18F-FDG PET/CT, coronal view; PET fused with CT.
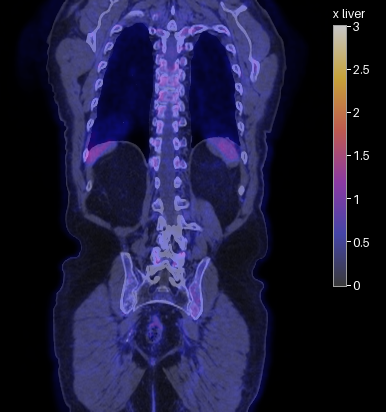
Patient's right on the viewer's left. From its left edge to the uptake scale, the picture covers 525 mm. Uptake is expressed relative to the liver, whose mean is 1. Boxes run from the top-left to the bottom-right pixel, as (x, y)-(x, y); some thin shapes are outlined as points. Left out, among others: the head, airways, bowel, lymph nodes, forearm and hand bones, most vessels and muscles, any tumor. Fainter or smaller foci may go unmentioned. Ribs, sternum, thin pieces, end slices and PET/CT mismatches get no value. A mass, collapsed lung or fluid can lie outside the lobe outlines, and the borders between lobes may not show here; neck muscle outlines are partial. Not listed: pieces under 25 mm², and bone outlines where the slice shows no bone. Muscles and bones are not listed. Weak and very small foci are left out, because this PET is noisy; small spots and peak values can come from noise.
The plane lies in the back part of the trunk.
Structures:
Liver: (89, 142)-(116, 165); here 1.0 times the whole liver's mean
Left lower lobe: (189, 38)-(237, 144); mean uptake 0.3 times the liver's
Right lower lobe: (89, 57)-(152, 157); mean uptake 0.3 times the liver's
Left upper lobe: (200, 34)-(216, 40)
Right upper lobe: (108, 23)-(150, 68); mean uptake 0.3 times the liver's
Spleen: (206, 138)-(239, 166); mean uptake 0.7 times the liver's